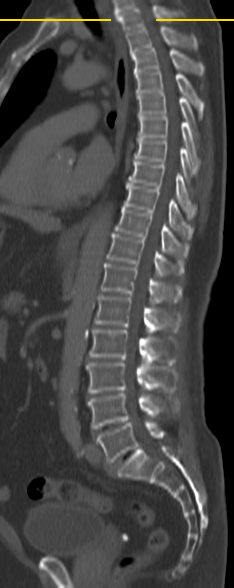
Sagittal CT along the spine; the yellow line, broken over the vertebra, marks the level of the next picture.
Level: T1.
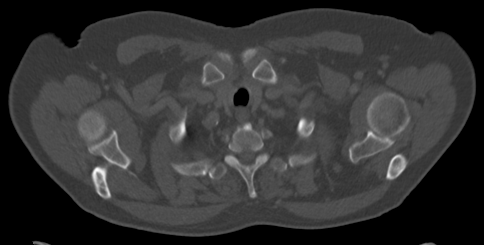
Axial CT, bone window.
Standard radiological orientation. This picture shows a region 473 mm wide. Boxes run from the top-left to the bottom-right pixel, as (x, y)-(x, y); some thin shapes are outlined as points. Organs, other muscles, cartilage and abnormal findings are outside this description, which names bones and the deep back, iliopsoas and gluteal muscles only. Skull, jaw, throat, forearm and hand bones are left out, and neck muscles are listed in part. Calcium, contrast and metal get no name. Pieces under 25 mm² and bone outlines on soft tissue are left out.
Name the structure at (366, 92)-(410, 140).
Left humerus.
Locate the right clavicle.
At (200, 61)-(224, 85).
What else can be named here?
Left 2nd rib: (288, 155)-(314, 165)
Left clavicle: (252, 59)-(279, 84)
Left 1st rib: (297, 118)-(313, 138)
Right deep back muscles: (212, 170)-(240, 197)
T1 vertebra: (229, 124)-(263, 151) and outline (264, 153) (268, 157) (254, 170) (253, 188) (256, 196) (251, 197) (248, 184) (240, 172) (226, 160) (237, 160) (250, 166) (257, 156)
Left scapula: (349, 129)-(394, 161) and (386, 154)-(407, 179)
Right scapula: (87, 129)-(136, 198)
Part of T2: (209, 163)-(225, 179) and (271, 158)-(287, 171) and (224, 155)-(236, 160)
Right 1st rib: (169, 120)-(185, 143)
Left deep back muscles: (257, 169)-(283, 196)
Right humerus: (77, 109)-(110, 146)
Right 2nd rib: (174, 161)-(212, 174)
Sternum: (241, 49)-(256, 62) and (216, 53)-(232, 63)